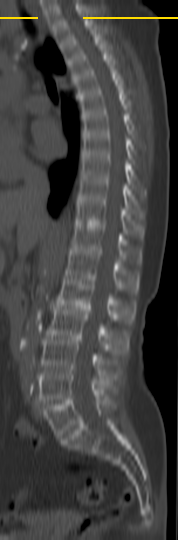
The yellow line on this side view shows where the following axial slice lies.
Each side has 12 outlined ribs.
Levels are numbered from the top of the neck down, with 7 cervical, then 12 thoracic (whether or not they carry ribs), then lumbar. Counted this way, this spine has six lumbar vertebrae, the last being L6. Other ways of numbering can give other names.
The line runs through the body of T1.
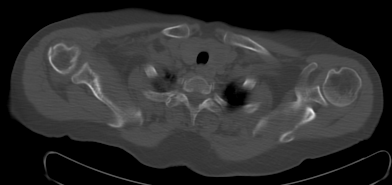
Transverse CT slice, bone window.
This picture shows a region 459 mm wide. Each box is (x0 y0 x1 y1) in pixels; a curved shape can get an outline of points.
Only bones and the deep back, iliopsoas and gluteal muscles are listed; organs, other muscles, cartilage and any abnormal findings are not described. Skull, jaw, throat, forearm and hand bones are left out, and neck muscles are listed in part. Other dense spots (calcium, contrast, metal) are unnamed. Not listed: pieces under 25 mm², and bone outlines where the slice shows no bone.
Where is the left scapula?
Outline 311,84 320,87 327,104 312,102 316,117 296,129 291,139 280,140 282,134 300,120 301,110 292,112 282,125 267,123 257,126 263,117 281,117 288,111 291,103 297,100 296,88 and (309 63 316 71).
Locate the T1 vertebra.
At (183 76 210 93) and (183 101 206 122).
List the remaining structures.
Right deep back muscles: (164 106 187 126)
Left humerus: (322 67 361 106)
Left 1st rib: (243 78 254 89)
Right humerus: (48 42 79 75)
Part of T2: (166 94 187 107) and (202 98 219 113)
Left 2nd rib: (243 103 258 112) and (214 94 224 104)
Left deep back muscles: (197 112 219 133)
Left clavicle: (231 37 268 55)
Right 1st rib: (144 59 157 77)
Right clavicle: (162 25 188 37)
Right 2nd rib: (144 90 177 101)
Right scapula: outline 84,63 88,63 100,75 105,95 116,107 134,113 139,110 140,117 117,126 112,125 115,120 111,109 97,99 85,83 76,83 71,78